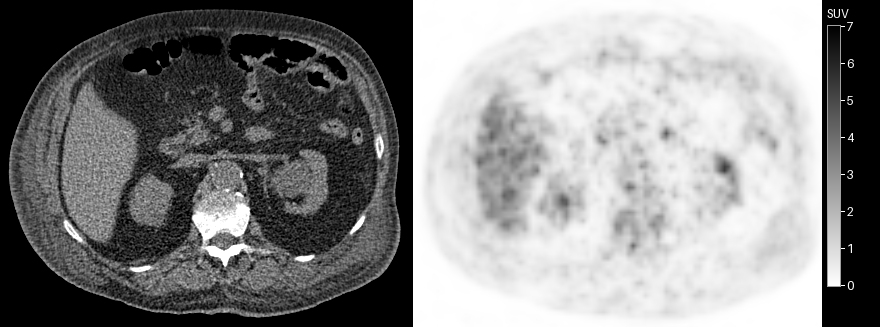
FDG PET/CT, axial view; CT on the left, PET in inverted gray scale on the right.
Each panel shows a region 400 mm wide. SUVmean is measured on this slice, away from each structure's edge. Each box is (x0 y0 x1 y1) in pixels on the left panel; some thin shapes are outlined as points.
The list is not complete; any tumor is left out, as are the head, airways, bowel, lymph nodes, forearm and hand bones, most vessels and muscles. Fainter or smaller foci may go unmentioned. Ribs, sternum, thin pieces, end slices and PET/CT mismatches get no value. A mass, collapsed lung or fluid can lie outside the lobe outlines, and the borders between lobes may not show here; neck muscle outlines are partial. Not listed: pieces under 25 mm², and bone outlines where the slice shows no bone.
Abdomen.
The left kidney is at (285 150 328 214), SUVmean about 2.0. The right kidney is at (128 175 172 224), SUVmean about 2.2. Liver (61 84 137 241): SUVmean about 2.6. Pancreas (184 119 209 144): SUVmean about 1.6. Aorta, (212 161 241 189), SUVmean about 1.5. The inferior vena cava is at (179 153 203 166), SUVmean about 0.7. Left deep back muscles, (232 255 304 292), SUVmean about 0.5. Right deep back muscles, (144 261 220 291), SUVmean about 0.6. Left psoas at (253 225 257 232). The right psoas is at (190 228 195 238). The vertebra is at (193 207 249 238) and outline 239,244 252,248 252,251 247,252 242,247 237,254 227,258 224,266 220,257 210,254 207,249 202,247 217,247 226,250, SUVmean about 2.1. The right ribs are at (64 219 81 240) and (130 265 150 271). Left ribs: (376 135 383 157) and (352 216 364 232) and (296 255 311 261).
On PET there is increased uptake at (309 164 315 171), in or next to the left kidney (peak SUV 5.3 in this picture).